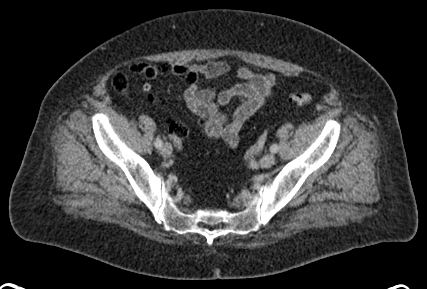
CT, axial slice, soft-tissue window.
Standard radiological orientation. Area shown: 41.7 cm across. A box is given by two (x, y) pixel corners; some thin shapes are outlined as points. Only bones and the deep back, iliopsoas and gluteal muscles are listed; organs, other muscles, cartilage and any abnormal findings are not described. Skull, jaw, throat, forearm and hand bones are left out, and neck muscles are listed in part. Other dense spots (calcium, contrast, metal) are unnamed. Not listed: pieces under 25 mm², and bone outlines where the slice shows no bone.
The slice passes through the pelvis.
Left ilium at outline (330, 120) (340, 125) (331, 155) (306, 177) (294, 196) (264, 224) (261, 213) (264, 188) (271, 186) (284, 166) (318, 138). The right ilium is at outline (94, 114) (103, 114) (108, 119) (117, 136) (145, 160) (152, 175) (159, 180) (160, 204) (156, 218) (138, 198) (123, 169) (101, 150) (92, 124). Sacrum: (158, 186)-(262, 244). Right deep back muscles: (189, 235)-(199, 240). Left gluteus maximus at (266, 204)-(364, 237). Right gluteus maximus at (60, 195)-(168, 240). Left gluteus medius: (311, 132)-(376, 200). Right gluteus medius: (54, 127)-(133, 199). Left gluteus minimus at outline (348, 124) (359, 129) (355, 142) (335, 165) (312, 179) (312, 172) (331, 156) (340, 132). Right gluteus minimus: outline (77, 117) (88, 121) (94, 139) (121, 173) (114, 173) (95, 159) (75, 129). Left iliopsoas: (277, 107)-(338, 159). The right iliopsoas is at (94, 103)-(153, 153).